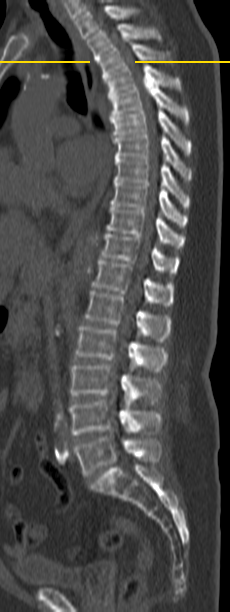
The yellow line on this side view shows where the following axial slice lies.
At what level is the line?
Level: T3.
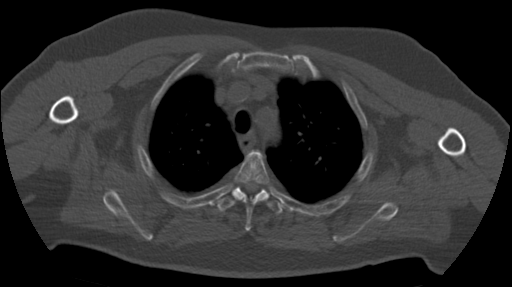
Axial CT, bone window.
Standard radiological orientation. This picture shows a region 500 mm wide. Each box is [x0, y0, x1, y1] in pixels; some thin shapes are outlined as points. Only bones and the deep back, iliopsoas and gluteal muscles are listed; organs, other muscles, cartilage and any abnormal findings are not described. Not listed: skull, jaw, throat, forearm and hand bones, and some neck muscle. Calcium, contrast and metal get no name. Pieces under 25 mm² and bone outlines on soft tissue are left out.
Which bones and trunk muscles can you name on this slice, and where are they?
On this slice:
- T3 vertebra: [235, 152, 268, 183] and [244, 205, 253, 233]
- Part of T4: [218, 198, 234, 209] and [268, 200, 280, 213] and [232, 188, 245, 201] and [257, 189, 268, 200]
- Left 2nd rib: outline 343,82 350,88 356,98 356,103 367,121 367,127 361,126 357,113 346,97
- Left 3rd rib: [357, 153, 371, 181]
- Left 4th rib: outline 269,184 304,205 320,205 345,196 348,198 328,214 311,215 285,207 270,193
- Right 2nd rib: outline 197,53 199,53 197,60 165,88 152,109 152,101 166,79 178,65
- Right 3rd rib: [138, 145, 153, 177]
- Right 4th rib: outline 232,182 230,189 214,204 206,203 193,208 181,208 161,195 168,193 181,198 196,198
- Sternum: [236, 51, 293, 69]
- Left humerus: [438, 127, 465, 156]
- Right humerus: [49, 95, 78, 124]
- Left scapula: outline 387,201 392,202 397,208 389,220 374,219 344,240 338,241 334,238 355,232 366,218 370,219
- Right scapula: outline 111,189 117,193 136,225 150,234 150,238 145,238 125,217 116,216 107,208 104,194
- Left deep back muscles: [254, 207, 287, 234]
- Right deep back muscles: [211, 205, 243, 231]